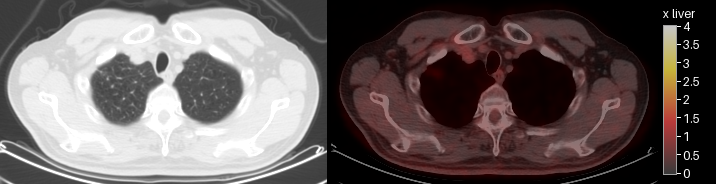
PET/CT with FDG, transverse slice (lung window); CT on the left, PET fused with CT on the right.
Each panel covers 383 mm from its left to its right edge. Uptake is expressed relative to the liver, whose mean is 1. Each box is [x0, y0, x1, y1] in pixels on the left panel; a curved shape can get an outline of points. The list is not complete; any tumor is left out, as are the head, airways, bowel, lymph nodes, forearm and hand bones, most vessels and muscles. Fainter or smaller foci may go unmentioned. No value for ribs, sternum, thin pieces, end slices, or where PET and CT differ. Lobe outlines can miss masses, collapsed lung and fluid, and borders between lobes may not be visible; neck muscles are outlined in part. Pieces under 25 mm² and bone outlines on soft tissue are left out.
The slice passes through the chest.
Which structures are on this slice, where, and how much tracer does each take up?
Upper lobe of the left lung, [174, 52, 242, 124], about 0.2 x liver. The upper lobe of the right lung is at [91, 53, 161, 125], about 0.2 x liver. Left paraspinal muscles, [170, 129, 194, 151], about 0.3 x liver. The right paraspinal muscles are at [133, 130, 160, 150], about 0.3 x liver. Left clavicle, [174, 24, 201, 44], about 0.2 x liver. Right clavicle, [123, 25, 151, 43], about 0.3 x liver. Left scapula outline 282,98 288,99 287,106 274,113 256,139 256,145 262,150 259,153 250,155 238,146 229,146 216,152 225,138 241,134 247,139 257,133 270,116 272,102: about 0.3 x liver. Right scapula at outline 41,92 56,97 58,114 70,127 102,135 111,149 100,140 90,142 89,139 82,139 73,151 65,149 61,145 67,139 67,133 55,119 51,106 39,98. Vertebrae (parts of two levels) [150, 85, 176, 104] and outline 170,105 181,123 169,133 167,152 163,154 161,136 145,122 152,116 155,106: about 0.5 x liver. Right ribs: [96, 50, 114, 64] and [79, 79, 88, 93] and [146, 104, 150, 114] and [87, 106, 99, 122]. Left ribs at [211, 48, 230, 61] and [242, 71, 252, 83] and [238, 96, 248, 114] and [177, 103, 180, 112] and [196, 129, 222, 134].